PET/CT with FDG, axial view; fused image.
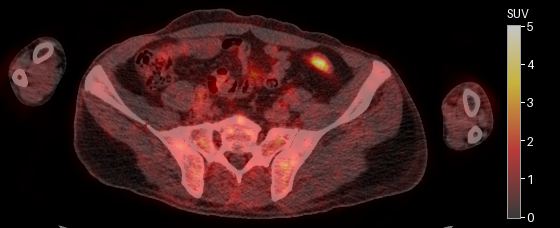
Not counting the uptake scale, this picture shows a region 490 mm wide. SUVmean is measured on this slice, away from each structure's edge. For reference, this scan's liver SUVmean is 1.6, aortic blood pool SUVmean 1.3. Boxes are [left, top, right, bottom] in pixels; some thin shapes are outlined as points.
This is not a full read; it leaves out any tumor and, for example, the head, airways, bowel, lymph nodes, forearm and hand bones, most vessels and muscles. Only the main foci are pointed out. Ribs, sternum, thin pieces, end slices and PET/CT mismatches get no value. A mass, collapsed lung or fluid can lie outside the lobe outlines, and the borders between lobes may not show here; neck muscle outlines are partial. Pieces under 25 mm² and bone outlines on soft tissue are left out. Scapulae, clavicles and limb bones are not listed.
Pelvis.
Outlined structures:
- Right iliac artery: [195, 85, 205, 96]
- Left iliac vein: [268, 106, 290, 122]; SUVmean about 1.1, below the liver
- Right iliac vein: [194, 99, 207, 113]
- Left deep back muscles: [243, 169, 267, 204]; SUVmean about 1.0
- Right deep back muscles: [206, 165, 233, 201]; SUVmean about 1.1
- Left gluteus maximus: outline 355,159 364,159 364,168 353,178 320,195 302,201 292,199 301,183 334,173; SUVmean about 0.6
- Right gluteus maximus: [135, 159, 180, 193]; SUVmean about 0.7
- Left gluteus medius: outline 389,92 399,99 399,119 390,135 320,172 301,175 304,163 320,146 370,116; SUVmean about 0.6
- Right gluteus medius: outline 89,97 110,106 166,149 176,162 176,168 169,170 154,164 104,130 87,107; SUVmean about 0.7
- Left gluteus minimus: [358, 105, 377, 119]
- Left iliopsoas: [286, 68, 370, 127]; SUVmean about 0.7
- Right iliopsoas: [118, 82, 197, 127]; SUVmean about 0.6
- Left hip bone: outline 375,61 383,62 390,75 375,88 369,106 357,117 333,127 318,139 294,174 291,190 275,201 272,198 273,161 292,147 298,131 320,130 340,118 358,97; SUVmean about 1.5
- Right hip bone: outline 96,65 102,67 109,83 130,110 159,130 178,128 178,135 186,146 201,157 203,184 200,195 187,192 181,183 183,174 175,157 145,124 133,120 84,87 89,71; SUVmean about 1.4
- Sacrum: [178, 116, 295, 181]; SUVmean about 1.7